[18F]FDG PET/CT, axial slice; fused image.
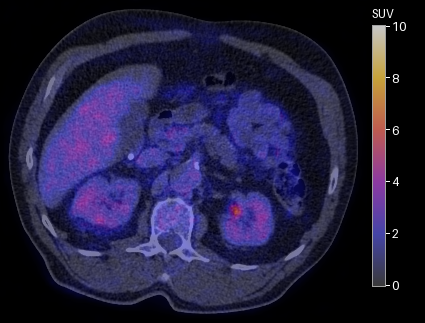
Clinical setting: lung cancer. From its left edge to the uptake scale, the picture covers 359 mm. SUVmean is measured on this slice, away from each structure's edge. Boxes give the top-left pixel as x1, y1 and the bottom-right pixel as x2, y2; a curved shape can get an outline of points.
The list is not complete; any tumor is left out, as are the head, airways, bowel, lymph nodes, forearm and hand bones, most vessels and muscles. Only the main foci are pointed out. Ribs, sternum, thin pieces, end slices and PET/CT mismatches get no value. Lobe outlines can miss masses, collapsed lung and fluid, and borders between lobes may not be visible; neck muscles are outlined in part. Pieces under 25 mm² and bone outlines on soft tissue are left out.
The slice passes through the abdomen.
Outlined structures:
Left adrenal gland: x1=213 y1=174 x2=225 y2=179
Gallbladder: x1=121 y1=100 x2=149 y2=142; SUVmean 1.1
Left kidney: x1=219 y1=192 x2=274 y2=245; SUVmean 2.8
Right kidney: x1=72 y1=175 x2=140 y2=226; SUVmean 2.8
Liver: x1=38 y1=64 x2=160 y2=206; SUVmean 2.4
Pancreas: outline 195,123 212,124 219,134 228,138 235,149 237,170 227,168 203,136 195,137 189,131 181,131; SUVmean 1.3
Stomach: x1=176 y1=104 x2=206 y2=122; SUVmean 1.0
Aorta: x1=170 y1=161 x2=201 y2=191; SUVmean 2.1
Inferior vena cava: x1=136 y1=147 x2=166 y2=166; SUVmean 2.1
Portal and splenic vein: x1=169 y1=131 x2=194 y2=143 and x1=206 y1=146 x2=214 y2=157
Left deep back muscles: x1=173 y1=261 x2=255 y2=300; SUVmean 0.6
Right deep back muscles: x1=73 y1=255 x2=158 y2=288; SUVmean 0.7
Left psoas: x1=198 y1=215 x2=205 y2=236
Right psoas: x1=138 y1=212 x2=145 y2=234
Vertebrae (parts of two levels): x1=127 y1=197 x2=208 y2=260 and x1=162 y1=274 x2=168 y2=279; SUVmean 2.2
Right ribs: x1=46 y1=80 x2=52 y2=94 and x1=27 y1=147 x2=32 y2=166 and x1=42 y1=214 x2=53 y2=233 and x1=78 y1=249 x2=97 y2=255
Left ribs: x1=329 y1=165 x2=337 y2=193 and x1=286 y1=244 x2=304 y2=258 and x1=233 y1=264 x2=257 y2=269
On PET there is increased uptake at x1=231 y1=205 x2=241 y2=217, in or next to the left kidney (peak SUV 6.0 in this picture).